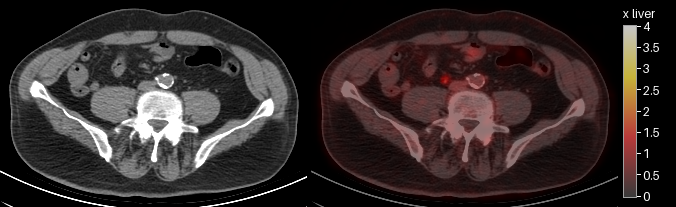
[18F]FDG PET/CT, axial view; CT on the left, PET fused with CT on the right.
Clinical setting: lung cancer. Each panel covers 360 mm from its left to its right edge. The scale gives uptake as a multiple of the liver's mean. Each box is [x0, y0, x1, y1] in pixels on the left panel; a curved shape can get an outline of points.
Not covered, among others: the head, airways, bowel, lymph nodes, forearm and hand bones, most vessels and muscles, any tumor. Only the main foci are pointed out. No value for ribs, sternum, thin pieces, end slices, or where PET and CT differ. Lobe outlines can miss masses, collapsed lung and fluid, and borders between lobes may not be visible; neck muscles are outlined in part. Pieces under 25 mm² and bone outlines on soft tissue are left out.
The slice passes through the pelvis.
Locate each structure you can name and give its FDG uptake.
Left deep back muscles [159, 146, 191, 179]: mean uptake 0.3 times the liver's. Right deep back muscles [114, 137, 148, 176]: mean uptake 0.3 times the liver's. Left gluteus medius outline 258,119 263,120 263,125 256,135 223,152 211,153 223,139: mean uptake 0.2 times the liver's. Right gluteus medius, outline 39,102 45,102 57,109 85,130 94,143 94,149 90,150 74,137 58,130 41,111, mean uptake 0.3 times the liver's. Left psoas, [183, 91, 217, 122], mean uptake 0.3 times the liver's. The right psoas is at [91, 87, 134, 120], mean uptake 0.4 times the liver's. Right iliacus at [70, 111, 86, 120]. The left ilium is at outline 269,99 272,102 271,114 223,137 212,147 204,161 195,166 196,155 204,142 242,125, mean uptake 0.4 times the liver's. The right ilium is at outline 34,82 39,83 50,98 72,116 104,133 111,149 108,161 100,154 90,133 77,120 70,118 45,99 32,95 30,89, mean uptake 0.5 times the liver's. Vertebrae (parts of two levels), outline 150,92 172,94 180,103 182,122 197,130 181,132 176,143 172,133 169,130 164,131 157,142 154,161 152,153 155,140 152,133 145,129 141,134 134,127 122,124 123,121 137,116 141,98 and [143, 130, 149, 137] and [166, 132, 172, 139], mean uptake 0.5 times the liver's.